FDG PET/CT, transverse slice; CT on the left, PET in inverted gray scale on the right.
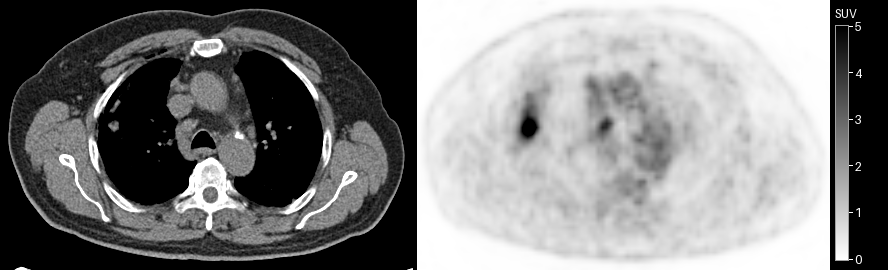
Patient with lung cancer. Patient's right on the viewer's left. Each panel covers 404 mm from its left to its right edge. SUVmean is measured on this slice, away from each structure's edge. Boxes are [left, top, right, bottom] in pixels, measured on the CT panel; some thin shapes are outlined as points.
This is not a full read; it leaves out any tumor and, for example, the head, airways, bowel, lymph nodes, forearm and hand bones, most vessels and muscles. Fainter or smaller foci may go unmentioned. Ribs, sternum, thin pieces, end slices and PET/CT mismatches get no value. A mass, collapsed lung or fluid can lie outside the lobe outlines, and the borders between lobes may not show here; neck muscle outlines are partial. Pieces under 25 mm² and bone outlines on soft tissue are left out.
Thoracic level.
On this slice:
Left lower lobe: [235, 168, 310, 205]; SUVmean 0.8
Left upper lobe: [237, 52, 322, 179]; SUVmean 0.9
Right upper lobe: [98, 60, 194, 204] and [100, 111, 104, 129]; SUVmean 1.0
Aorta: [218, 137, 254, 176] and [191, 72, 226, 111]; SUVmean 2.5
Left deep back muscles: [215, 209, 250, 231]; SUVmean 1.3
Right deep back muscles: [167, 209, 203, 230]; SUVmean 1.2
Left scapula: outline 348,171 354,172 356,177 340,189 336,198 328,206 310,215 302,226 297,227 307,214 321,208 334,196 343,175
Right scapula: outline 63,154 73,158 79,185 90,199 100,205 107,220 103,218 99,208 82,194 75,182 74,171 59,159
Sternum: [192, 38, 223, 56]
Vertebrae (parts of two levels): [197, 158, 220, 168] and [175, 166, 243, 214] and [206, 215, 211, 228]
Right ribs: [94, 77, 120, 117] and [89, 138, 99, 171] and [179, 180, 193, 197] and [106, 186, 142, 211]
Left ribs: [283, 60, 317, 99] and [323, 131, 330, 167] and [227, 182, 235, 193] and [281, 189, 314, 213]
There is a focus of increased uptake in the right lung field, in or next to the right upper lobe (peak above SUV 5, the top of the scale), at [104, 116, 119, 137].